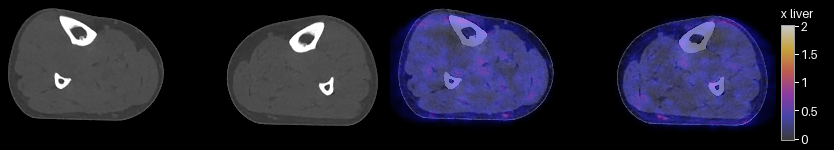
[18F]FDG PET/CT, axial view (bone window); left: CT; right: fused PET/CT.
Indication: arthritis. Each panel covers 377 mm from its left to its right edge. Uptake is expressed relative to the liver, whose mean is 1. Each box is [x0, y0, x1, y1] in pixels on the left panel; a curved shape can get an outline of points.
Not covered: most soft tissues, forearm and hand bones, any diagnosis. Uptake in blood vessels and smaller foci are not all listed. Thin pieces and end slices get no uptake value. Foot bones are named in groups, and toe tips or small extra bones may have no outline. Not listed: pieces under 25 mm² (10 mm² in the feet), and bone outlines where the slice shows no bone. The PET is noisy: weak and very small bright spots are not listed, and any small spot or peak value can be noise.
Lower legs.
| Structure | Location | Uptake |
|---|---|---|
| left fibula | [319, 76, 334, 95] | - |
| right fibula | [54, 72, 70, 89] | - |
| left tibia | [289, 21, 325, 52] | about 0.2 x liver |
| right tibia | [60, 15, 96, 46] | about 0.3 x liver |